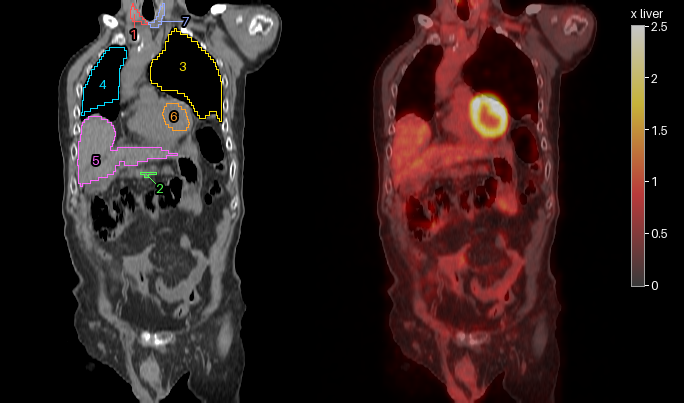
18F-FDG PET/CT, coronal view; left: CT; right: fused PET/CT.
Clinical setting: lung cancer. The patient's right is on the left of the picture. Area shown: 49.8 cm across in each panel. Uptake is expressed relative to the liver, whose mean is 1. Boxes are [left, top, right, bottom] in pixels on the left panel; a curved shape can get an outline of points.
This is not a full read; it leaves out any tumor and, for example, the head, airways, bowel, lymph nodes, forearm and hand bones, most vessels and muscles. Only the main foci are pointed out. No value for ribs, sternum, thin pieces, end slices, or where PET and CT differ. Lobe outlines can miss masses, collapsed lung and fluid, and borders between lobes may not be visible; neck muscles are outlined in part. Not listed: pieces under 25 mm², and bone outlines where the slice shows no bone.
The plane lies in the front part of the trunk.
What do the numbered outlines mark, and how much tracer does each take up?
1: right thyroid lobe
2: portal and splenic vein
3: left upper lobe, mean uptake 0.2 times the liver's
4: right upper lobe, mean uptake 0.2 times the liver's
5: liver, here 0.9 times the whole liver's mean
6: left ventricle, mean uptake 1.4 times the liver's
7: left thyroid lobe
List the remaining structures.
Right middle lobe: [91, 100, 118, 118] and [81, 112, 89, 118]
Pancreas: [127, 169, 156, 177] and [162, 169, 167, 171]
Stomach: [177, 150, 201, 193]; mean uptake 0.5 times the liver's
Myocardium: outline 168,97 177,97 178,100 184,100 191,109 193,124 189,133 185,133 184,136 172,136 157,121 156,109 158,103 160,100 167,100; peak over 2.5 x liver, where the scale ends
Right ventricle: [128, 94, 175, 146]; mean uptake 0.7 times the liver's
Aorta: [121, 44, 156, 93]; mean uptake 0.7 times the liver's
Pulmonary artery: [140, 84, 155, 96]; mean uptake 0.7 times the liver's
Left pubic bone near the pubic tubercle: [154, 334, 171, 346]
Right pubic bone near the pubic tubercle: [142, 334, 148, 340]
Left clavicle: [211, 6, 224, 15]
Right clavicle: [104, 16, 116, 27] and [135, 34, 138, 40]
Left humerus: [250, 16, 271, 33]; mean uptake 0.3 times the liver's
Left scapula: [237, 16, 240, 21]
Right ribs: [114, 34, 122, 40] and [99, 50, 103, 55] and [87, 66, 90, 74] and [77, 84, 81, 96] and [74, 106, 79, 118] and [74, 125, 79, 133] and [71, 144, 76, 158] and [70, 178, 76, 193]
Left ribs: [181, 28, 191, 36] and [201, 44, 205, 49] and [217, 59, 221, 68] and [222, 78, 227, 86] and [223, 100, 227, 111] and [222, 119, 227, 130] and [226, 137, 231, 149] and [231, 162, 235, 180] and [232, 197, 235, 208]